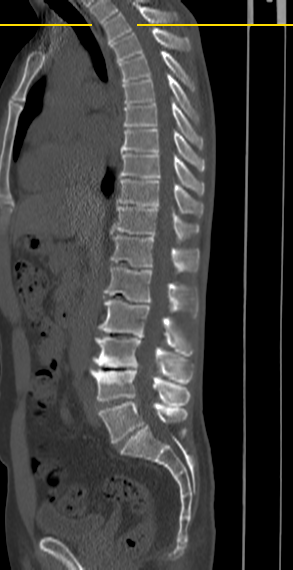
The yellow line on this side view shows where the following axial slice lies.
The line crosses the T3 vertebral body.
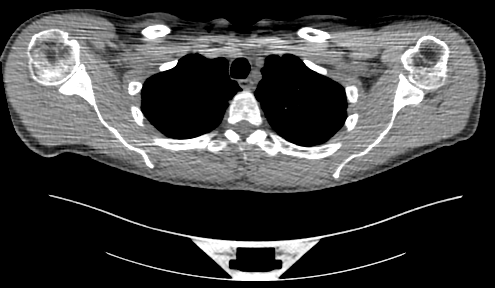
Transverse CT slice, soft-tissue window.
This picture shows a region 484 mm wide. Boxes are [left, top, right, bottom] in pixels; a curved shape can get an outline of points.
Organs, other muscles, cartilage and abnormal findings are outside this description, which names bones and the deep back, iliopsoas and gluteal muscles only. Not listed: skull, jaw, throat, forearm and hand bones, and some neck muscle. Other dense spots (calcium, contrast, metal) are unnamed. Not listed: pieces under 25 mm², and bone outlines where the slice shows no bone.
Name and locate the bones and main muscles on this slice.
| Structure | Location |
|---|---|
| T3 | [228, 93, 260, 124] and [226, 136, 236, 141] |
| part of T4 | [248, 130, 276, 154] and [209, 141, 225, 150] and [226, 130, 237, 138] |
| left rib 1 | [304, 61, 325, 73] |
| left rib 2 | [346, 87, 356, 101] |
| left rib 3 | [346, 114, 356, 129] |
| left rib 4 | [271, 135, 339, 158] |
| right rib 1 | [160, 61, 176, 70] |
| right rib 2 | [129, 82, 140, 93] |
| right rib 3 | [132, 107, 142, 124] |
| right rib 4 | [155, 136, 211, 149] |
| left clavicle | [298, 28, 330, 41] |
| right clavicle | [142, 25, 169, 38] |
| left humerus | [401, 35, 449, 89] |
| right humerus | [28, 29, 79, 84] |
| left scapula | outline 401,74 423,91 420,101 402,107 380,140 364,154 348,160 335,176 345,160 364,151 388,126 |
| right scapula | outline 80,63 91,80 95,104 102,119 129,145 143,151 151,166 101,121 87,101 76,94 61,92 61,84 |
| left paraspinal muscles | [249, 148, 276, 172] |
| right paraspinal muscles | [209, 145, 239, 170] |